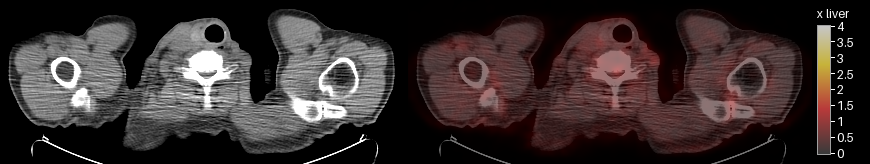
18F-FDG PET/CT, transverse slice; CT on the left, PET fused with CT on the right.
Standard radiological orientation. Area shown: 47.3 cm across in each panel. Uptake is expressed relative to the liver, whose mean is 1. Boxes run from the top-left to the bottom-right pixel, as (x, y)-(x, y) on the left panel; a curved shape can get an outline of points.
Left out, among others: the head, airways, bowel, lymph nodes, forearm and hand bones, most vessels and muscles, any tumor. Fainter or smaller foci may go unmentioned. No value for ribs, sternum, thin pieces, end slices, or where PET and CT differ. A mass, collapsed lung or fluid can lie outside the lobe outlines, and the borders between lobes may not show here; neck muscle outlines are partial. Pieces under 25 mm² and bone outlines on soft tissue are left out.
The slice passes through the lower neck.
| Structure | Location | Uptake |
|---|---|---|
| right thyroid lobe | (191, 30)-(199, 42) | - |
| left deep back muscles (part) | (214, 86)-(234, 108) | mean uptake 0.4 times the liver's |
| right deep back muscles (part) | (176, 84)-(197, 107) | mean uptake 0.4 times the liver's |
| left clavicle | (293, 98)-(322, 119) | mean uptake 0.3 times the liver's |
| left humerus | (319, 57)-(358, 101) | mean uptake 0.1 times the liver's |
| right humerus | (51, 56)-(80, 88) | mean uptake 0.3 times the liver's |
| left scapula | (321, 97)-(344, 117) | mean uptake 0.3 times the liver's |
| right scapula | (72, 89)-(86, 105) | - |
| cervical vertebrae (parts of two levels) | (193, 51)-(216, 64) and outline (216, 56) (221, 58) (223, 68) (230, 65) (236, 65) (236, 68) (229, 73) (228, 78) (215, 79) (211, 83) (207, 93) (210, 105) (205, 106) (204, 86) (196, 79) (185, 77) (176, 68) (189, 69) (192, 59) (206, 65) | - |